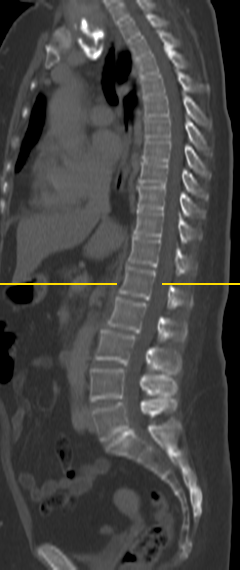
Sagittal CT along the spine; the yellow line, broken over the vertebra, marks the level of the next picture.
The line runs through the body of L1.
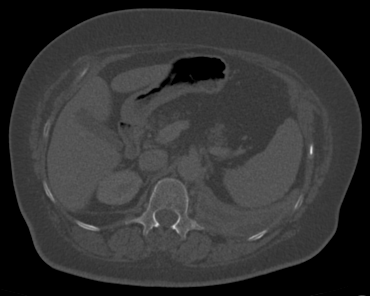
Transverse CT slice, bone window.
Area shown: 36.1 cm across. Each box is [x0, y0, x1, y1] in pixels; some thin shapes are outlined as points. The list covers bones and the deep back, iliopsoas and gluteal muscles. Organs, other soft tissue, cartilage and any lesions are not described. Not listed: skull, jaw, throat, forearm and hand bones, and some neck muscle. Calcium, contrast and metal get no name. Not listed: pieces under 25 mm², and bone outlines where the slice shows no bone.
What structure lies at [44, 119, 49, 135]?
Right 10th rib.
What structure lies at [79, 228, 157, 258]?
Right deep back muscles.
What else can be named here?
Left 12th rib: [249, 230, 266, 239]
L1 vertebra: outline 165,178 178,179 186,187 187,217 199,227 190,229 184,238 171,228 179,216 169,208 157,209 153,213 158,226 153,226 146,234 141,223 125,223 138,218 147,209 154,186
Left deep back muscles: [169, 233, 234, 263]
Left 10th rib: [310, 142, 312, 153]
Right 12th rib: [75, 220, 97, 229]
Right 11th rib: [44, 180, 54, 199]
Left 11th rib: [295, 194, 303, 207]